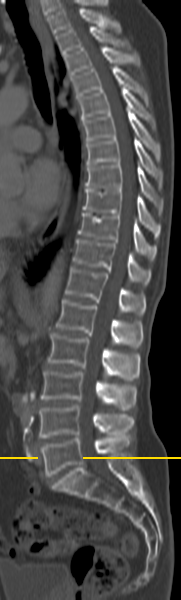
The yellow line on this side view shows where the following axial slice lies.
The line crosses the L5 vertebral body.
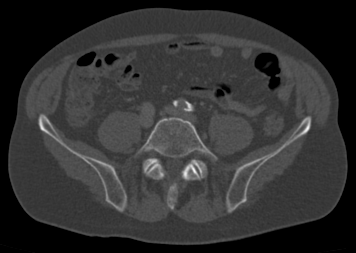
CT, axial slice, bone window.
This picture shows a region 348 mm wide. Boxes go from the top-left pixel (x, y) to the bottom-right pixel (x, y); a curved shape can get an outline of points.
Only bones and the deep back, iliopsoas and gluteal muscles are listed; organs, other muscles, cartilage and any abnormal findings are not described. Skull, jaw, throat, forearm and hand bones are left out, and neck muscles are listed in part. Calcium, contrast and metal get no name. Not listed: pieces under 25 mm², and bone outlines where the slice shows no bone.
The L5 vertebra is at (139, 118) to (217, 160) and (182, 164) to (200, 178) and (147, 164) to (163, 178). The left ilium is at outline (306, 116) (311, 116) (308, 131) (262, 163) (249, 179) (246, 200) (231, 212) (227, 211) (225, 195) (236, 169) (280, 147). The right ilium is at outline (41, 113) (68, 146) (114, 167) (126, 193) (123, 211) (118, 211) (105, 200) (104, 184) (89, 163) (39, 128) (38, 116). Sacrum: (198, 163) to (204, 168). Left deep back muscles: (179, 186) to (221, 220). Right deep back muscles at (132, 176) to (164, 219). The left gluteus medius is at outline (299, 138) (305, 139) (305, 145) (294, 162) (265, 188) (253, 192) (250, 184) (258, 170). The right gluteus medius is at outline (44, 136) (97, 175) (101, 186) (98, 194) (62, 168) (45, 148). Left psoas at (209, 115) to (249, 151). Left iliacus at (242, 143) to (277, 160). Right psoas: (99, 112) to (140, 149). Right iliacus: outline (61, 135) (89, 144) (97, 149) (103, 157) (96, 157) (73, 148) (65, 142).